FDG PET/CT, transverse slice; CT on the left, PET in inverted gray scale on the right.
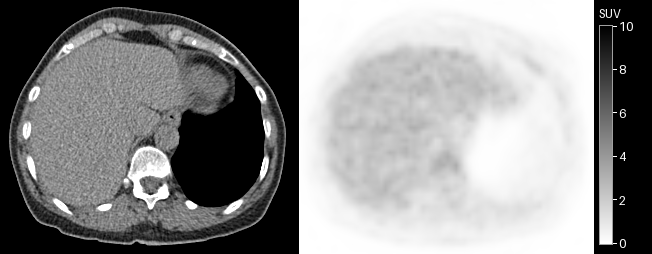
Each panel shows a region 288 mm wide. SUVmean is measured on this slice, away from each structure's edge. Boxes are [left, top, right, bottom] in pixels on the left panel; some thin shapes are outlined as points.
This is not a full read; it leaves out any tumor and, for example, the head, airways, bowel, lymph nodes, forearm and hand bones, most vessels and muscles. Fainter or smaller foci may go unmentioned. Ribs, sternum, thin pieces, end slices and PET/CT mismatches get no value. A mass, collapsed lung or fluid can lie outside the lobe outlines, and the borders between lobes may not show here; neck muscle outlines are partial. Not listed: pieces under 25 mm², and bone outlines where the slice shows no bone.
Level of the lung bases and upper abdomen.
On this slice:
- Liver: [30, 39, 186, 204]; SUVmean about 2.3
- Left lower lobe: [171, 101, 264, 206]; SUVmean about 0.3, well below the liver
- Left upper lobe: [234, 75, 258, 107]
- Myocardium: [204, 76, 226, 103]
- Right ventricle: [190, 67, 210, 86]
- Aorta: [154, 125, 180, 149]; SUVmean about 1.1, below the liver
- Inferior vena cava: [130, 124, 138, 134]
- Left deep back muscles: [156, 201, 210, 228]; SUVmean about 1.1
- Right deep back muscles: [91, 199, 146, 228]; SUVmean about 1.1
- Vertebrae (parts of two levels): [128, 147, 170, 192] and [159, 184, 167, 192] and [134, 192, 167, 209]; SUVmean about 2.6
- Right ribs: [59, 45, 69, 55] and [30, 87, 38, 98] and [24, 122, 30, 137] and [27, 156, 35, 178] and [53, 198, 70, 212] and [97, 204, 111, 209]
- Left ribs: [219, 48, 237, 61] and [256, 85, 264, 100] and [264, 119, 269, 135] and [261, 156, 267, 178] and [225, 199, 241, 212] and [186, 201, 196, 208]